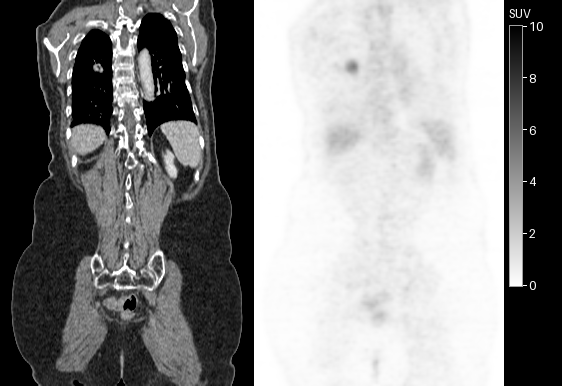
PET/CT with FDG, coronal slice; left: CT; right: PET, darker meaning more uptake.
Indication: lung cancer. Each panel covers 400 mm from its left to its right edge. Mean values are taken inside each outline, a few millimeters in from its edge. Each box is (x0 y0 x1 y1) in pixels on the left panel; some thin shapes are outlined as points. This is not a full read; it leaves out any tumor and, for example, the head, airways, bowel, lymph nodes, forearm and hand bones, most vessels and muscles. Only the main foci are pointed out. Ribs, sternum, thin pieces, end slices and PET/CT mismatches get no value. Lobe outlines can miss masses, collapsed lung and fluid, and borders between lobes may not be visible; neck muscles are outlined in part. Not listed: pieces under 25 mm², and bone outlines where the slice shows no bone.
The plane lies in the back part of the trunk.
[{"structure": "left kidney", "location": "(163 150 176 177)"}, {"structure": "liver", "location": "(71 126 105 155)", "uptake": "mean SUV 2.4"}, {"structure": "lower lobe of the left lung", "location": "(137 30 195 136)", "uptake": "mean SUV 0.8, well below the liver"}, {"structure": "lower lobe of the right lung", "location": "(71 43 111 126)", "uptake": "mean SUV 0.9, well below the liver"}, {"structure": "upper lobe of the left lung", "location": "(140 13 180 59)", "uptake": "mean SUV 0.6, well below the liver"}, {"structure": "upper lobe of the right lung", "location": "(76 30 110 57)", "uptake": "mean SUV 0.8, well below the liver"}, {"structure": "spleen", "location": "(160 122 200 168)", "uptake": "mean SUV 1.7, below the liver"}, {"structure": "aorta", "location": "(138 49 153 100)"}, {"structure": "left paraspinal muscles", "location": "(130 169 167 267) and (123 0 138 18)", "uptake": "mean SUV 0.8"}, {"structure": "right paraspinal muscles", "location": "(86 154 124 271) and (101 4 117 21)", "uptake": "mean SUV 0.8"}, {"structure": "left gluteus maximus", "location": "(144 262 197 385)", "uptake": "mean SUV 0.6"}, {"structure": "right gluteus maximus", "location": "(59 255 104 370)", "uptake": "mean SUV 0.5"}, {"structure": "left iliac bone", "location": "(147 249 163 284)", "uptake": "mean SUV 0.7"}, {"structure": "right iliac bone", "location": "(91 253 102 271)", "uptake": "mean SUV 0.6"}, {"structure": "sacrum", "location": "(95 257 155 289)", "uptake": "mean SUV 0.8"}, {"structure": "left scapula", "location": "outline 194,0 197,1 193,10 191,10 188,15 188,21 190,22 195,39 195,63 193,65 194,41 191,35 191,28 188,25 188,19 185,14 181,14 175,10 172,4 178,11 183,13 184,11 190,10 193,6"}, {"structure": "right scapula", "location": "outline 67,32 68,36 57,52 59,68 58,74 56,74 57,60 53,52 47,48 44,39 46,37 52,47 58,47 66,38"}, {"structure": "vertebrae (parts of 16 levels)", "location": "(117 0 121 1) and (119 6 122 14) and (138 7 141 12) and (116 15 131 25) and (106 22 121 35) and (127 24 134 31) and (116 34 133 51) and (114 52 132 66) and (114 67 133 80) and (116 81 136 95) and (117 96 138 106) and (133 109 139 119) and (118 111 122 119) and (114 126 127 149) and (135 126 141 140) and (137 142 145 156) and (114 148 119 156) and (125 154 136 168) and (141 165 143 170) and (125 174 130 188) and (125 193 131 207) and (125 217 129 220) and (125 242 127 246)", "uptake": "mean SUV 1.4"}, {"structure": "right ribs", "location": "(86 21 106 27) and (74 34 83 44) and (110 34 114 42) and (112 49 114 55) and (69 51 75 59) and (67 69 71 78) and (67 86 70 95) and (114 92 116 100) and (66 107 70 117) and (114 109 117 113) and (111 127 114 132) and (66 129 69 138) and (72 156 75 166)"}, {"structure": "left ribs", "location": "(164 13 174 20) and (134 21 139 27) and (174 26 181 35) and (133 34 136 42) and (178 45 185 53) and (182 62 187 70) and (186 81 190 91) and (193 105 197 115) and (139 107 142 113) and (143 127 146 132) and (200 137 203 149) and (147 152 154 162) and (195 171 198 179)"}]
Focal uptake in the right lung field, at (94 62 102 70): SUV up to 5.0 here.